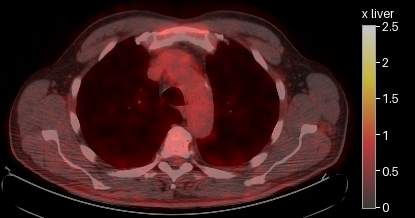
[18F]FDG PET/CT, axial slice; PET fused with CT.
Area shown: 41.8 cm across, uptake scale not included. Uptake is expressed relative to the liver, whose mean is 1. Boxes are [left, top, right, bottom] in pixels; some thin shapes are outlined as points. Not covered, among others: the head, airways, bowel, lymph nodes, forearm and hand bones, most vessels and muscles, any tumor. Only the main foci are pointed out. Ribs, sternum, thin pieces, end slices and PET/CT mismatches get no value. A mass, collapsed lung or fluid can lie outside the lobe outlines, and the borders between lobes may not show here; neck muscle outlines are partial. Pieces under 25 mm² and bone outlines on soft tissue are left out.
The slice passes through the chest.
On this slice:
- Lower lobe of the left lung: [197, 137, 253, 165]; about 0.3 x liver
- Lower lobe of the right lung: [106, 132, 165, 166]; about 0.4 x liver
- Upper lobe of the left lung: [207, 43, 278, 154]; about 0.2 x liver
- Upper lobe of the right lung: [77, 40, 181, 159]; about 0.2 x liver
- Aorta: [172, 61, 213, 138]; about 0.7 x liver
- Left paraspinal muscles: [178, 173, 209, 191]; about 0.4 x liver
- Right paraspinal muscles: [143, 172, 169, 192]; about 0.3 x liver
- Left scapula: outline 304,124 315,125 316,128 301,137 297,150 276,164 262,182 246,184 244,182 246,179 262,175 297,147 301,127
- Right scapula: outline 44,130 55,130 60,151 64,157 108,187 96,188 87,173 69,164 60,154 56,141 44,137 42,133
- Sternum: [153, 27, 208, 48]
- Vertebrae (parts of three levels): [176, 127, 183, 131] and [162, 129, 188, 157] and [161, 163, 168, 166] and [181, 163, 188, 167] and [159, 164, 191, 180] and [145, 173, 153, 176]; about 0.8 x liver
- Right ribs: [99, 43, 114, 60] and [72, 79, 79, 96] and [71, 114, 79, 132] and [81, 146, 95, 161] and outline 158,156 160,157 158,162 142,174 136,176 118,176 114,174 147,166 153,163
- Left ribs: [253, 51, 266, 69] and [276, 82, 283, 99] and [272, 122, 281, 142] and [250, 154, 265, 166] and [204, 168, 231, 177]